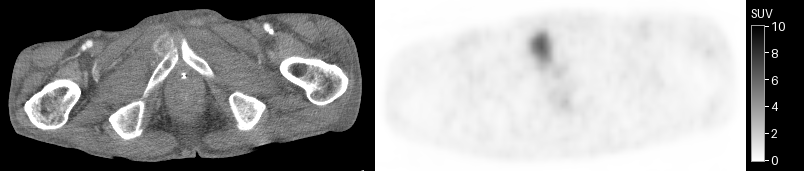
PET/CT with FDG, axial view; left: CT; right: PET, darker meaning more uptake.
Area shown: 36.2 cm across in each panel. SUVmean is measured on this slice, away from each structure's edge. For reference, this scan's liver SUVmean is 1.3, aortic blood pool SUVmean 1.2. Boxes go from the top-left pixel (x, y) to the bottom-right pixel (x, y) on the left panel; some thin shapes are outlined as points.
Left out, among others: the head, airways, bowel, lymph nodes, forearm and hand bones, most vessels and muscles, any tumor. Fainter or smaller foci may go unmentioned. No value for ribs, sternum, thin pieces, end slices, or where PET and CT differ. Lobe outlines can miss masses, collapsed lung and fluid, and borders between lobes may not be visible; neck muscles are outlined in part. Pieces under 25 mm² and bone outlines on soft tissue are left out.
The slice passes through the pelvis.
Left gluteus maximus (209, 108) to (334, 149): SUVmean about 0.6. The right gluteus maximus is at (62, 127) to (174, 155), SUVmean about 0.6. Left iliopsoas, (278, 33) to (300, 52), SUVmean about 0.6. Right iliopsoas (59, 62) to (77, 78): SUVmean about 0.5. The left ischium is at (229, 92) to (265, 129), SUVmean about 0.5. Left pubic bone, outline (183, 39) (188, 42) (195, 55) (208, 64) (214, 75) (212, 80) (199, 75) (184, 60) (181, 49), SUVmean about 0.9. Right ischium and pubic bone, outline (172, 41) (177, 60) (166, 77) (143, 98) (142, 131) (132, 138) (121, 137) (110, 123) (110, 116) (143, 97) (153, 71) (167, 54), SUVmean about 0.6 away from the focus. The left femur is at (280, 56) to (348, 105), SUVmean about 0.3. Right femur, (25, 79) to (80, 129), SUVmean about 0.3.
A focus of increased uptake lies over the right pubic body, at (157, 34) to (173, 58); peak SUV 6.3 in this picture.